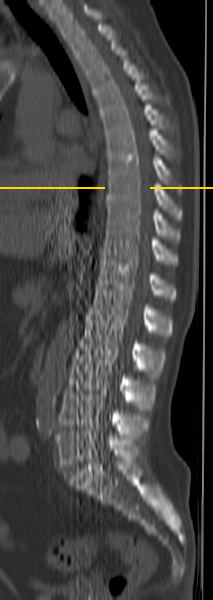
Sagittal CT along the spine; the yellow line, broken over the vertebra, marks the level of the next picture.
The line crosses the T9 vertebral body.
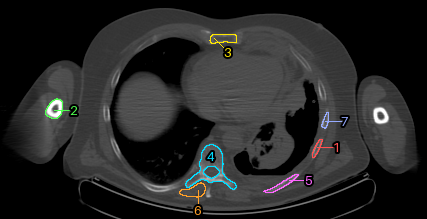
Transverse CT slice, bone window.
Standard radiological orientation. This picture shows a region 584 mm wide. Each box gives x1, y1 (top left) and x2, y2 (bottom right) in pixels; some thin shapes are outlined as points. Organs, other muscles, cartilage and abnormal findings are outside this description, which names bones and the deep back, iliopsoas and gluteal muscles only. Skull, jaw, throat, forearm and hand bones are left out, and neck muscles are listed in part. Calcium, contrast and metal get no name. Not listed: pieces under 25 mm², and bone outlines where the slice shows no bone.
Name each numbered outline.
1: left 8th rib
2: right humerus
3: sternum
4: T9 vertebra
5: left 9th rib
6: right deep back muscles
7: left 7th rib
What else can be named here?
Part of T8: x1=206 y1=189 x2=209 y2=197
Left 5th rib: x1=291 y1=48 x2=310 y2=69
Left 6th rib: x1=318 y1=81 x2=325 y2=99
Right 5th rib: x1=137 y1=42 x2=148 y2=50
Right 6th rib: x1=111 y1=69 x2=119 y2=86
Right 7th rib: x1=103 y1=105 x2=109 y2=121
Right 8th rib: x1=110 y1=138 x2=121 y2=159
Right 9th rib: outline 185,178 187,178 183,184 166,191 154,191 147,188 142,183 143,181 151,185 166,186 181,182 and x1=189 y1=165 x2=197 y2=174
Left humerus: x1=373 y1=107 x2=388 y2=124
Left deep back muscles: x1=212 y1=184 x2=247 y2=199